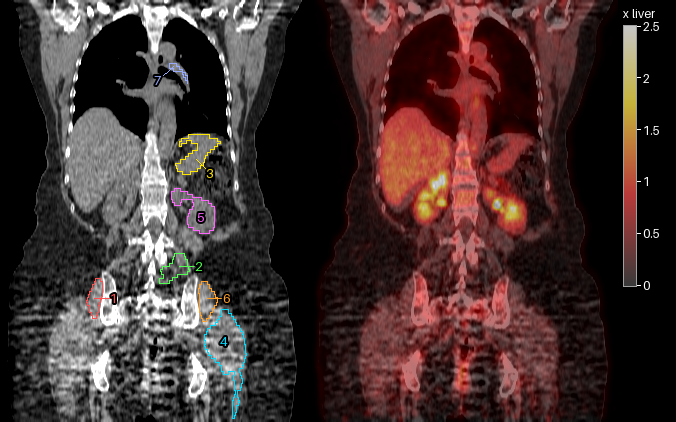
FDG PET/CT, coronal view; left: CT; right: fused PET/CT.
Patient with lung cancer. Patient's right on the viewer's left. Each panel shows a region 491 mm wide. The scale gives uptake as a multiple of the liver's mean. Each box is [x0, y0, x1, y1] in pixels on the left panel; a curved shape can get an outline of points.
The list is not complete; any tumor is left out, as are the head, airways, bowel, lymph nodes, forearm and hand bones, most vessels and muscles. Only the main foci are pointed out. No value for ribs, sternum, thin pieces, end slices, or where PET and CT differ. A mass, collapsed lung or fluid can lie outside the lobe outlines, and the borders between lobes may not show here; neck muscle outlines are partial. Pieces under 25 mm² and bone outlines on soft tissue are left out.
The plane lies in the middle of the trunk.
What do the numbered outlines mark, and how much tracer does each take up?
1: right gluteus medius, about 0.4 x liver
2: left paraspinal muscles, about 0.2 x liver
3: spleen, about 0.7 x liver
4: left gluteus maximus, about 0.3 x liver
5: left kidney, about 1.3 x liver
6: left gluteus medius, about 0.3 x liver
7: pulmonary artery
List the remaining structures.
Right kidney: [102, 175, 136, 224]; about 1.7 x liver
Liver: [68, 109, 140, 212]; here 1.0 times the whole liver's mean
Lower lobe of the left lung: [175, 78, 227, 140]; about 0.2 x liver
Lower lobe of the right lung: [73, 59, 147, 137]; about 0.3 x liver
Upper lobe of the left lung: [163, 19, 223, 80]; about 0.2 x liver
Upper lobe of the right lung: [78, 16, 146, 74]; about 0.3 x liver
Left atrium: [142, 88, 160, 99]
Aorta: [158, 103, 176, 158] and [159, 44, 175, 58]; about 0.7 x liver
Right paraspinal muscles: [110, 250, 143, 287]; about 0.3 x liver
Right gluteus maximus: [50, 297, 93, 412]; about 0.4 x liver
Left psoas muscle: [169, 209, 177, 230]
Right psoas muscle: [130, 209, 139, 230]
Left iliac bone: [179, 278, 198, 327]; about 0.7 x liver
Left ischium: [188, 353, 206, 396]; about 0.4 x liver
Right iliac bone: [100, 272, 116, 324]; about 0.7 x liver
Right ischium: [91, 350, 108, 390]; about 0.6 x liver
Sacrum: [117, 291, 180, 324]; about 0.6 x liver
Left clavicle: [201, 9, 210, 18]
Right clavicle: [97, 3, 108, 12]
Left humerus: [234, 0, 258, 30]; about 0.2 x liver
Right humerus: [53, 0, 77, 27]; about 0.3 x liver
Left scapula: [220, 9, 226, 18] and [237, 28, 241, 30]
Right scapula: [64, 16, 79, 33] and [87, 6, 93, 15]
Vertebrae (parts of 13 levels): [164, 0, 168, 2] and [144, 6, 166, 21] and [147, 22, 162, 37] and [150, 34, 159, 49] and [147, 134, 154, 137] and [145, 138, 157, 155] and [144, 156, 161, 174] and [141, 172, 165, 187] and [141, 188, 166, 208] and [142, 209, 165, 224] and [129, 231, 152, 262] and [155, 234, 173, 262] and [140, 253, 143, 262] and [163, 253, 166, 262] and [147, 259, 154, 274] and [144, 275, 154, 287]; about 1.0 x liver
Right ribs: outline 129,6 132,6 132,12 127,12 126,15 122,15 121,18 116,18 115,21 113,21 114,16 116,16 117,13 121,13 122,9 128,9 and [94, 25, 100, 33] and [84, 44, 87, 49] and [76, 59, 80, 65] and [73, 75, 77, 80] and [70, 91, 74, 96] and [70, 106, 74, 112] and [69, 122, 72, 133] and [66, 147, 69, 155] and [64, 175, 67, 183] and [70, 203, 73, 212]
Left ribs: [180, 13, 196, 27] and [208, 38, 214, 43] and [220, 53, 223, 62] and [223, 69, 228, 74] and [225, 81, 229, 87] and [227, 94, 231, 102] and [226, 106, 229, 118] and [227, 125, 231, 137] and [232, 150, 234, 162] and [234, 181, 238, 190]
On PET there is increased uptake at [182, 200, 190, 208], [196, 216, 198, 218] and [198, 206, 204, 212], in or next to the left kidney (brightest of these: peak above the display maximum of 2.5 x liver). Increased uptake in or close to the right kidney lies at [111, 206, 114, 208], [112, 194, 115, 199] and [120, 175, 134, 190]; brightest of these: peak above the display maximum of 2.5 x liver.